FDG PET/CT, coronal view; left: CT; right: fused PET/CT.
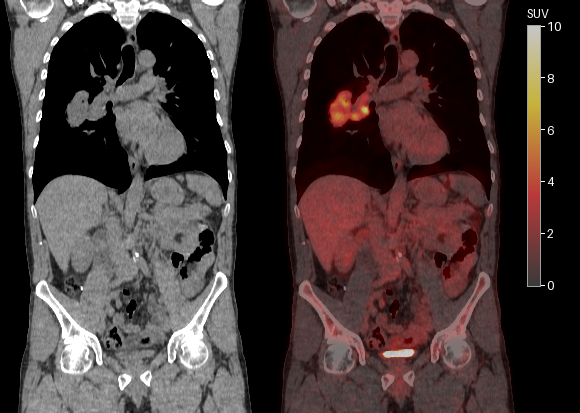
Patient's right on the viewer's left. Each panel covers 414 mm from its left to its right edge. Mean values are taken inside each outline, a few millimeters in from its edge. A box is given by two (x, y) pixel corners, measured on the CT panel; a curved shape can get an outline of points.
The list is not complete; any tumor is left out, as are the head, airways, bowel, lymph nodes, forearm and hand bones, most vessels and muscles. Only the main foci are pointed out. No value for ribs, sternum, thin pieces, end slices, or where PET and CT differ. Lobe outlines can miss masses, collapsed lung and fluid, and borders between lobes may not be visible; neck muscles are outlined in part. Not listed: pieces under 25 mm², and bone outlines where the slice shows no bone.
The plane lies in the middle of the trunk.
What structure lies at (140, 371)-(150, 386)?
Left pubic bone, SUVmean 1.1.
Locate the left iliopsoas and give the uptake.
Outline (153, 253) (172, 272) (179, 286) (180, 294) (186, 302) (193, 301) (198, 297) (212, 281) (206, 300) (182, 328) (172, 328) (167, 311) (161, 301) (161, 292) (155, 277) and (197, 359)-(213, 384); SUVmean 0.6.
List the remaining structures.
Left common iliac artery: (138, 260)-(148, 275)
Left ilium and acetabulum: outline (217, 272) (221, 272) (226, 278) (226, 285) (216, 295) (210, 306) (202, 323) (201, 338) (199, 340) (191, 340) (184, 343) (182, 347) (178, 347) (174, 359) (170, 363) (167, 358) (167, 346) (170, 337) (173, 332) (183, 329) (202, 307) (211, 292); SUVmean 1.4
Right scapula: (64, 0)-(71, 6) and (39, 16)-(46, 22)
Right lower lobe: (32, 95)-(130, 201); SUVmean 0.5
Left lower lobe: outline (190, 118) (205, 118) (206, 120) (215, 121) (218, 127) (224, 146) (224, 154) (226, 155) (226, 196) (224, 196) (224, 190) (218, 181) (203, 169) (181, 169) (165, 175) (145, 178) (149, 167) (170, 165) (187, 154) (187, 142) (180, 127); SUVmean 0.4
Right kidney: (71, 241)-(89, 271)
Left upper lobe: (137, 12)-(215, 127); SUVmean 0.4
Vertebrae (parts of two levels): (110, 0)-(138, 17) and (119, 18)-(135, 27); SUVmean 1.7
Right iliopsoas: (52, 264)-(107, 331) and (58, 380)-(74, 394); SUVmean 0.5
Right ilium and acetabulum: outline (42, 279) (45, 281) (53, 298) (71, 319) (82, 329) (96, 337) (100, 348) (101, 363) (99, 365) (92, 350) (87, 350) (83, 347) (67, 347) (65, 345) (62, 327) (57, 316) (49, 304) (40, 298) (36, 292) (36, 286); SUVmean 1.4
Left iliac vein: (163, 318)-(169, 331)
Right humerus: (20, 0)-(52, 18); SUVmean 0.3
Left gluteus minimus: (207, 301)-(222, 345); SUVmean 0.6
Right gluteus medius: (30, 309)-(44, 349); SUVmean 0.6
Left humerus: (201, 0)-(223, 6)
Spleen: (186, 174)-(221, 206) and (177, 176)-(182, 180)
Left common iliac vein: (127, 267)-(136, 278)
Left gluteus medius: (217, 292)-(232, 340); SUVmean 0.6
Left femur: (180, 341)-(207, 368); SUVmean 0.6
Right adrenal gland: (104, 200)-(108, 213)
Left iliac artery: (158, 299)-(161, 301)
Urinary bladder: (116, 350)-(153, 358); peak above SUV 10, the top of the scale
Stomach: (148, 178)-(183, 205); SUVmean 1.5
Right upper lobe: (45, 14)-(124, 97); SUVmean 0.4
Right pubic bone: (118, 374)-(130, 389); SUVmean 1.1
Aorta: (124, 174)-(142, 227) and (138, 53)-(155, 66); SUVmean 1.7
Right iliac artery: (111, 279)-(125, 287) and (100, 311)-(105, 321)
Right ribs: (84, 2)-(108, 15) and (113, 14)-(116, 18) and (61, 23)-(71, 31) and (51, 39)-(57, 45) and (43, 54)-(48, 62) and (41, 70)-(46, 80) and (38, 90)-(44, 99) and (36, 111)-(41, 122) and (33, 137)-(37, 148) and (28, 167)-(32, 178) and (31, 206)-(35, 217)
Inferior vena cava: (105, 216)-(128, 263); SUVmean 1.8
Left ventricle: (146, 125)-(177, 157); SUVmean 1.8
Liver: (37, 174)-(107, 271); SUVmean 2.1
Right clavicle: (75, 0)-(83, 3)
Pancreas: (154, 204)-(203, 219); SUVmean 1.7
Right femur: (60, 344)-(91, 373); SUVmean 0.4
Right external iliac vein: (98, 320)-(104, 333)
Left atrium: (117, 102)-(160, 148); SUVmean 1.5
Right gluteus minimus: (42, 302)-(58, 349); SUVmean 0.6
Myocardium: outline (164, 120) (170, 121) (183, 135) (185, 148) (177, 161) (169, 164) (153, 164) (147, 161) (144, 149) (157, 158) (168, 158) (178, 147) (177, 139) (174, 135) (162, 126) (162, 121); SUVmean 1.3
Pulmonary artery: (102, 76)-(155, 103); SUVmean 1.4
Left ribs: (140, 2)-(169, 13) and (182, 21)-(191, 27) and (198, 35)-(204, 41) and (206, 51)-(212, 59) and (211, 69)-(216, 78) and (214, 90)-(218, 99) and (216, 114)-(221, 126) and (224, 141)-(229, 152) and (227, 170)-(231, 180) and (224, 204)-(229, 213)
Right common iliac vein: (116, 269)-(127, 278)
Increased uptake in the right lung field, in or next to the right lower lobe covers (66, 91)-(106, 124) (peak SUV 9.1 in this picture).